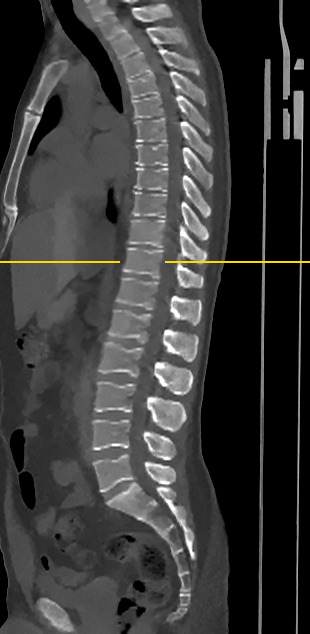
The yellow line on this side view shows where the following axial slice lies.
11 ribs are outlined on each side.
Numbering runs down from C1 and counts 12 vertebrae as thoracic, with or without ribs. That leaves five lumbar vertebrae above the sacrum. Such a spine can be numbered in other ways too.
The line crosses the T11 vertebral body.
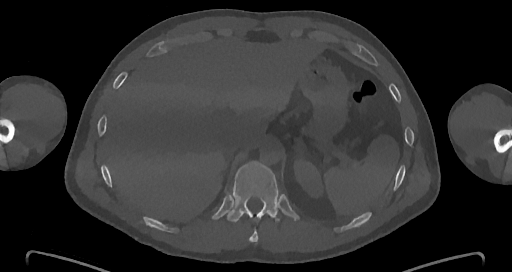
Transverse CT slice, bone window.
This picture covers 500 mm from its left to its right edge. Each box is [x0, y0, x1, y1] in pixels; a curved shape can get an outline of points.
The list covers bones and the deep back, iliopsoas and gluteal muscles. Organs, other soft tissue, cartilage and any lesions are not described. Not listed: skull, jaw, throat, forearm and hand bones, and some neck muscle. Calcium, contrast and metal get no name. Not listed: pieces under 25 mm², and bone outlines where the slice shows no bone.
Structures:
- Part of T10: [252, 233, 257, 241]
- T11 vertebra: [226, 161, 280, 221]
- Left 6th rib: [352, 45, 377, 65]
- Left 7th rib: [389, 83, 400, 102]
- Left 8th rib: [405, 128, 413, 145]
- Left 9th rib: [394, 166, 404, 190]
- Left 10th rib: [334, 213, 370, 232]
- Left 11th rib: [278, 195, 301, 220]
- Right 6th rib: [146, 42, 166, 56]
- Right 7th rib: [114, 73, 126, 89]
- Right 8th rib: [98, 116, 106, 136]
- Right 9th rib: [101, 166, 111, 187]
- Right 10th rib: [144, 217, 179, 232]
- Right 11th rib: [210, 195, 234, 220]
- Left humerus: [494, 128, 511, 152]
- Right humerus: [0, 118, 14, 143]
- Left deep back muscles: [261, 222, 328, 250]
- Right deep back muscles: [188, 220, 250, 247]